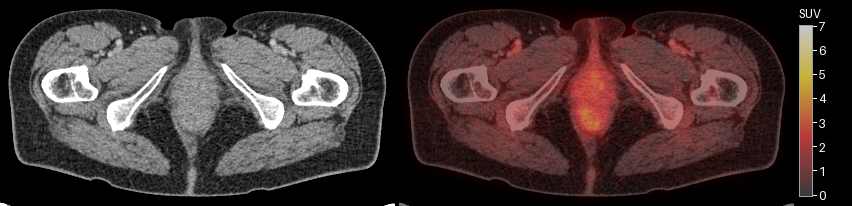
[18F]FDG PET/CT, transverse slice; CT on the left, PET fused with CT on the right.
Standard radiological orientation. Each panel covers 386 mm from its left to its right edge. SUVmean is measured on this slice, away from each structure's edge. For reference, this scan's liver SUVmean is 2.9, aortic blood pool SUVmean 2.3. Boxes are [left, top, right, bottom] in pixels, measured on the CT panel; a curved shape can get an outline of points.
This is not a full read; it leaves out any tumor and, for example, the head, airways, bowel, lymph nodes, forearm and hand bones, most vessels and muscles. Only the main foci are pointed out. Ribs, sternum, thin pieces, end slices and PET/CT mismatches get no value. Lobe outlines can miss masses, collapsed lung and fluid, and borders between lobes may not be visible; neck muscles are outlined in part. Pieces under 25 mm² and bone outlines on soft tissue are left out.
Pelvic level.
| Structure | Location | Uptake |
|---|---|---|
| left gluteus maximus | [220, 120, 341, 175] | SUVmean 0.8 |
| right gluteus maximus | [49, 119, 165, 173] | SUVmean 0.8 |
| left inferior pubic (ischiopubic) ramus and ischium | outline 222,65 229,66 257,94 281,102 284,111 275,127 263,124 256,106 237,90 | SUVmean 1.3 |
| right inferior pubic (ischiopubic) ramus and ischium | outline 165,66 158,84 130,115 129,125 113,130 106,116 108,106 132,97 | SUVmean 1.4 |
| left femur | [292, 69, 348, 106] | SUVmean 0.8 |
| right femur | [41, 66, 96, 102] | SUVmean 0.8 |